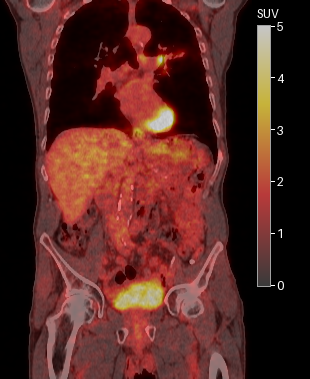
FDG PET/CT, coronal slice; fused image.
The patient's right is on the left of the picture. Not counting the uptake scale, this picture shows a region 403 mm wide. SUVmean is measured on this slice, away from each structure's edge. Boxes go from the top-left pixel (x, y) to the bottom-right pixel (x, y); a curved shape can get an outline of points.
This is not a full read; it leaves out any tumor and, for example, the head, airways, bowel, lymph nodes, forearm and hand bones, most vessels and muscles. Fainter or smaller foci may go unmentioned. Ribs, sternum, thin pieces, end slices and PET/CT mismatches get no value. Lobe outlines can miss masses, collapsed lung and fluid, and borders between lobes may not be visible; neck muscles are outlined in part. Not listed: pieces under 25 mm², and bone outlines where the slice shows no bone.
The plane lies in the middle of the trunk.
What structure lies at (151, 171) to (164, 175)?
Pancreas.
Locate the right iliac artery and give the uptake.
At (116, 242) to (129, 254) and (101, 259) to (109, 277); SUVmean 1.4.
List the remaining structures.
Right gluteus minimus: (45, 250) to (61, 309); SUVmean 0.7
Right humerus: (26, 0) to (54, 12); SUVmean 0.5
Urinary bladder: (115, 287) to (160, 309); peak SUV 4.9 in this picture
Left atrium: (118, 81) to (158, 121); SUVmean 1.8
Left iliopsoas: (172, 251) to (208, 282) and (196, 325) to (208, 342); SUVmean 0.8
Right iliopsoas: (57, 223) to (103, 280); SUVmean 0.8
Right ilium and acetabulum: outline (43, 231) (48, 236) (53, 247) (58, 251) (58, 254) (61, 255) (61, 258) (78, 274) (92, 281) (98, 287) (103, 296) (103, 314) (100, 318) (98, 316) (98, 308) (94, 303) (90, 303) (84, 297) (69, 299) (65, 295) (67, 285) (62, 277) (62, 272) (50, 251) (40, 241); SUVmean 0.8
Liver: (46, 128) to (111, 222) and (116, 135) to (130, 158); SUVmean 2.3
Left lower lobe: (160, 69) to (216, 160); SUVmean 0.3
Aorta: (117, 165) to (136, 228) and (133, 28) to (150, 40); SUVmean 1.8
Left gluteus medius: (218, 274) to (231, 295); SUVmean 0.7
Left iliac vein: (167, 274) to (172, 284)
Left upper lobe: (135, 0) to (203, 102); SUVmean 0.4
Right lower lobe: (45, 75) to (130, 149); SUVmean 0.3
Left gluteus minimus: (210, 257) to (224, 303); SUVmean 0.7
Left iliac artery: outline (162, 242) (171, 242) (175, 246) (176, 258) (171, 268) (171, 275) (168, 273) (168, 270) (170, 269) (173, 253) (171, 250) (167, 249)
Left pubic bone: (145, 325) to (154, 340); SUVmean 1.2
Myocardium: (144, 103) to (174, 132); SUVmean 4.9
Inferior vena cava: (106, 129) to (122, 198) and (107, 206) to (117, 232); SUVmean 2.3
Right iliac vein: (99, 268) to (103, 279)
Right femur: (46, 295) to (94, 378); SUVmean 0.5
Left ventricle: (147, 109) to (162, 123)
Left common iliac artery: (121, 229) to (134, 247); SUVmean 1.9
Right gluteus medius: (34, 261) to (49, 314); SUVmean 0.9
Left ribs: (163, 0) to (170, 3) and (181, 11) to (188, 20) and (194, 28) to (200, 35) and (198, 43) to (204, 52) and (202, 58) to (207, 68) and (206, 77) to (211, 85) and (209, 94) to (213, 108) and (212, 118) to (218, 134) and (214, 150) to (221, 173)
Left ilium and acetabulum: outline (217, 240) (221, 242) (222, 249) (218, 251) (213, 261) (204, 288) (197, 294) (187, 295) (181, 302) (181, 309) (179, 305) (177, 312) (171, 314) (165, 305) (165, 295) (173, 285) (190, 283) (195, 279); SUVmean 0.8
Right ribs: (84, 0) to (91, 3) and (64, 11) to (73, 18) and (56, 26) to (62, 33) and (51, 39) to (56, 48) and (48, 54) to (53, 63) and (47, 71) to (52, 80) and (45, 88) to (50, 98) and (45, 109) to (48, 123) and (41, 135) to (45, 147) and (41, 165) to (46, 179)
Stomach: (140, 135) to (195, 173); SUVmean 2.1
Right pubic bone: (116, 328) to (127, 344); SUVmean 0.7
Pulmonary artery: (104, 73) to (122, 82) and (142, 58) to (157, 68); SUVmean 1.8
Left humerus: (203, 0) to (224, 8); SUVmean 0.4
Left femur: (181, 296) to (203, 318) and (209, 351) to (227, 378); SUVmean 0.5
Right upper lobe: (53, 0) to (127, 78); SUVmean 0.3
A focus of increased uptake lies in the chest, left of the midline, next to the left upper lobe and the pulmonary artery, at (158, 56) to (163, 63); peak above SUV 5, the top of the scale.